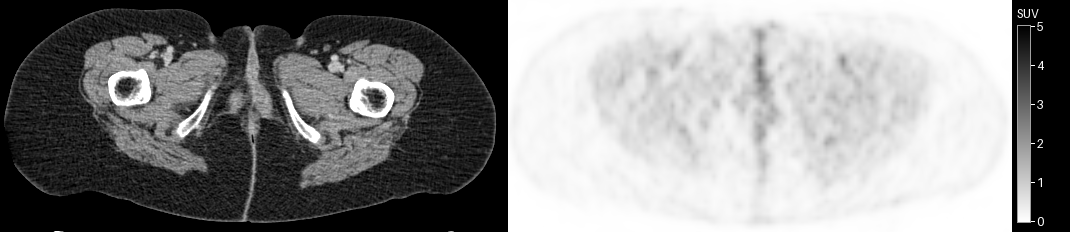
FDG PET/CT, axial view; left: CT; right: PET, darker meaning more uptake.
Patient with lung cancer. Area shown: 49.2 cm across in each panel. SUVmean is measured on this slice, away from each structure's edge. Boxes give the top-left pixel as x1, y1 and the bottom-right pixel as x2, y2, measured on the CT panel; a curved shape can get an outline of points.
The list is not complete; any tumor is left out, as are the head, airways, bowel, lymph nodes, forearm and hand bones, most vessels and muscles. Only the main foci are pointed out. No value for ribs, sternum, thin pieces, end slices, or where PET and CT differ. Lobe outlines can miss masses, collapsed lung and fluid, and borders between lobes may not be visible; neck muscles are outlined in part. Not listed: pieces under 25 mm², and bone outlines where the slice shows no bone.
Pelvis.
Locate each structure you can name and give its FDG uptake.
On this slice:
Left gluteus maximus: x1=306 y1=126 x2=394 y2=185; SUVmean 0.6
Right gluteus maximus: x1=104 y1=118 x2=202 y2=171; SUVmean 0.6
Left iliopsoas: x1=345 y1=67 x2=362 y2=82
Right iliopsoas: x1=144 y1=64 x2=153 y2=73
Left inferior pubic (ischiopubic) ramus and ischium: outline 283,89 290,97 297,116 319,134 317,142 306,139 298,131 284,100; SUVmean 0.9
Right inferior pubic (ischiopubic) ramus and ischium: outline 208,90 211,90 211,96 197,126 185,136 178,136 178,124 194,113; SUVmean 0.7
Left femur: x1=350 y1=79 x2=393 y2=117; SUVmean 0.8
Right femur: x1=108 y1=69 x2=150 y2=105; SUVmean 0.7